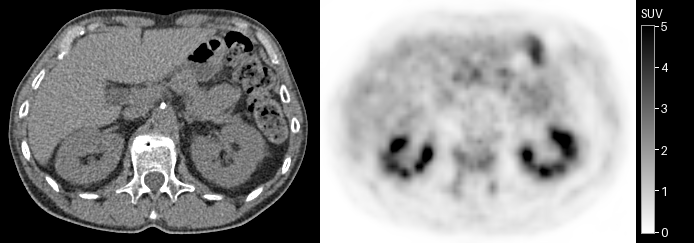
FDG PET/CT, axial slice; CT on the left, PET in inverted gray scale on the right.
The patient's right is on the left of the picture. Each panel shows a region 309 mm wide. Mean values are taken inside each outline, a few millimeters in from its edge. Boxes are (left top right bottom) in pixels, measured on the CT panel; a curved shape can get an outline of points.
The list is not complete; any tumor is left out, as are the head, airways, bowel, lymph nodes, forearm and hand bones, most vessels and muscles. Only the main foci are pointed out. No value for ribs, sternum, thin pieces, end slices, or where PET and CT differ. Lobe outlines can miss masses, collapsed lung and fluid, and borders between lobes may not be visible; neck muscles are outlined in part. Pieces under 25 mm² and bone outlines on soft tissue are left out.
Abdominal level.
[{"structure": "left adrenal gland", "location": "(185 112 198 122)"}, {"structure": "left kidney", "location": "(191 124 264 186)", "uptake": "SUVmean 3.4, well above the liver"}, {"structure": "right kidney", "location": "(55 129 122 183)", "uptake": "SUVmean 3.3, well above the liver"}, {"structure": "liver", "location": "(28 27 211 163)", "uptake": "SUVmean 1.5"}, {"structure": "pancreas", "location": "outline 182,70 195,78 205,99 219,115 236,120 200,119 192,113 188,95 169,85 172,75", "uptake": "SUVmean 1.8, above the liver"}, {"structure": "stomach", "location": "(182 37 225 80)", "uptake": "SUVmean 1.9; in or next to it: peak SUV 4.2 in this picture"}, {"structure": "aorta", "location": "(152 107 176 131)", "uptake": "SUVmean 1.0, below the liver"}, {"structure": "inferior vena cava", "location": "(123 103 148 119)", "uptake": "SUVmean 1.0, below the liver"}, {"structure": "portal and splenic vein", "location": "(129 87 159 99)"}, {"structure": "left deep back muscles", "location": "(162 194 231 225)", "uptake": "SUVmean 0.5"}, {"structure": "right deep back muscles", "location": "(75 197 148 222)", "uptake": "SUVmean 0.5"}, {"structure": "left psoas", "location": "(180 160 187 174)"}, {"structure": "right psoas", "location": "(123 161 127 174)"}, {"structure": "vertebra", "location": "(116 137 193 202)", "uptake": "SUVmean 2.1"}, {"structure": "right ribs", "location": "(32 70 44 86) and (20 100 27 116) and (22 141 28 157) and (46 177 58 189) and (80 194 96 197)"}, {"structure": "left ribs", "location": "(280 84 288 102) and (291 118 298 131) and (283 157 290 173) and (246 187 261 200) and (205 195 221 199)"}]
On PET there is increased uptake at (202 149 212 163), (219 167 231 175) and (232 130 253 156), in or next to the left kidney (brightest of these: peak above SUV 5, the top of the scale). On PET there is increased uptake at (68 163 76 168), (70 138 86 154) and (95 147 112 170), in or next to the right kidney (brightest of these: peak above SUV 5, the top of the scale).